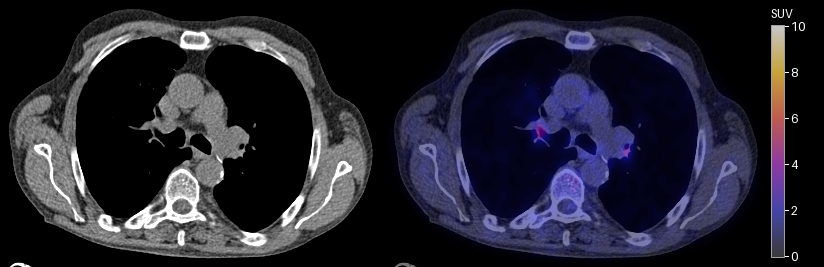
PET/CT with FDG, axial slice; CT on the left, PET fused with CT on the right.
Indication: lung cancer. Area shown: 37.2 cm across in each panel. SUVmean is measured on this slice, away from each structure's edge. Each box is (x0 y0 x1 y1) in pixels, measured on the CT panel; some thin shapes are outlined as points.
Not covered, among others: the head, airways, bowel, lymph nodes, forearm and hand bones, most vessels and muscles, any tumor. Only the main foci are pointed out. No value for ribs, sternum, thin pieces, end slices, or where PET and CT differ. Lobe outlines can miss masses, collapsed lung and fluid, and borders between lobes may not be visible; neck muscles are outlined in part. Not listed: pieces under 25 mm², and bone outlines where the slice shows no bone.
Thoracic level.
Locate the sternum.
At (180 31 209 49).
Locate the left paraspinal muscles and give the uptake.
At (188 225 223 245); mean SUV 0.9.
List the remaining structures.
Upper lobe of the right lung: (77 38 183 183); mean SUV 0.5
Lower lobe of the left lung: (214 171 302 231); mean SUV 0.5
Aorta: (169 74 203 108) and (195 158 223 187); mean SUV 1.4
Lower lobe of the right lung: (87 148 191 216); mean SUV 0.6
Pulmonary artery: (194 91 234 156) and (163 124 173 128); mean SUV 1.3
Left ribs: (269 51 287 63) and (309 129 319 179) and (281 197 302 225) and (241 231 265 245)
Vertebrae (parts of two levels): (144 169 205 227) and (209 221 214 227) and (178 229 183 244); mean SUV 2.1
Right ribs: (91 38 126 70) and (72 151 83 196) and (126 207 151 228) and (100 215 119 231)
Upper lobe of the left lung: (206 46 311 196); mean SUV 0.5
Right paraspinal muscles: (146 223 176 242); mean SUV 1.1
Right scapula: outline 38,144 46,144 50,147 53,181 68,197 82,220 75,218 72,206 53,185 50,179 48,160 35,150 35,146
Left scapula: outline 341,161 346,162 351,167 350,170 335,179 332,184 331,195 326,203 296,227 302,218 310,215 322,205 328,195 337,165
Focal uptake in the chest, right of the midline, next to the upper lobe of the right lung, at (150 123 160 138): SUV up to 4.0 here. Focal uptake in the chest, left of the midline, next to the upper lobe of the left lung and the pulmonary artery, at (239 147 244 156): SUV up to 3.5 here.